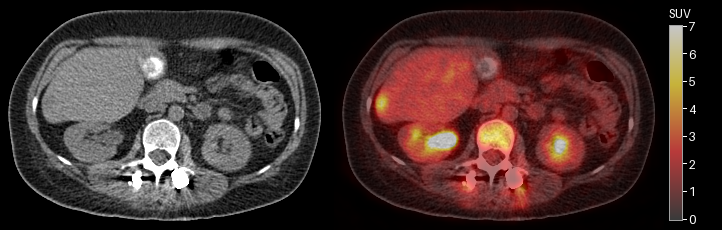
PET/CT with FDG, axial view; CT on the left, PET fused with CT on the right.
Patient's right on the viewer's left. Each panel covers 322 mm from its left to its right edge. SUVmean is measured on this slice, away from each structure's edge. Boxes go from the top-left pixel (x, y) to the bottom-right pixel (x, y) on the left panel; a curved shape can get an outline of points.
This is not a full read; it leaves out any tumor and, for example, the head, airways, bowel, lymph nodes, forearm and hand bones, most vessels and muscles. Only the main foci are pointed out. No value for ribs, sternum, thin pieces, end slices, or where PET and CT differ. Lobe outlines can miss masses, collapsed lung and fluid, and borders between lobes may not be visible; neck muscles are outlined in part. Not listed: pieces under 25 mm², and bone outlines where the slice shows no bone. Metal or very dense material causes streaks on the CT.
The slice passes through the abdomen.
The left kidney is at (202, 124) to (250, 170), SUVmean 2.7, similar to the liver. The right kidney is at (63, 121) to (122, 160), SUVmean 5.3, well above the liver. Liver, (43, 47) to (142, 122), SUVmean 2.4. The aorta is at (168, 104) to (184, 120), SUVmean 1.9, below the liver. Inferior vena cava: (145, 103) to (162, 111). Left deep back muscles (162, 177) to (222, 206): SUVmean 1.6. The right deep back muscles are at (92, 172) to (151, 203), SUVmean 1.3. Left psoas: (182, 137) to (188, 159). Right psoas at (131, 140) to (138, 154). Vertebra, (143, 120) to (179, 154) and outline (145, 157) (156, 166) (162, 166) (169, 160) (173, 161) (173, 165) (161, 172) (158, 183) (156, 183) (156, 174) (145, 168) (141, 162) (129, 165) (132, 161) (142, 160), SUVmean 4.5. Right ribs at (32, 98) to (36, 108) and (59, 157) to (68, 163). Left ribs: (296, 118) to (298, 129) and (260, 166) to (270, 171).
Increased uptake in or close to the left kidney lies at (216, 135) to (233, 158); peak above SUV 7, the top of the scale. Increased uptake in or close to the right kidney lies at (78, 129) to (87, 141) and (90, 131) to (123, 152); brightest of these: peak above SUV 7, the top of the scale.
There is increased uptake at (43, 96) to (52, 109) (peak SUV 6.0 in this picture).